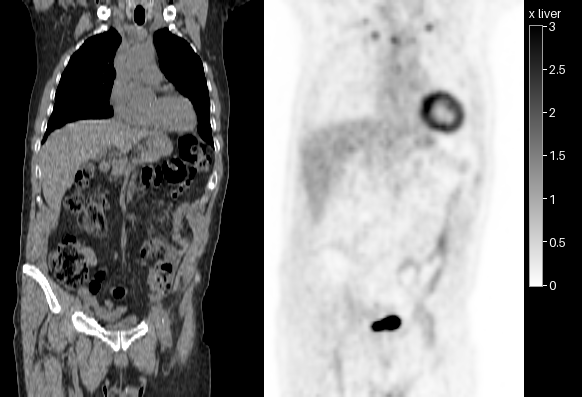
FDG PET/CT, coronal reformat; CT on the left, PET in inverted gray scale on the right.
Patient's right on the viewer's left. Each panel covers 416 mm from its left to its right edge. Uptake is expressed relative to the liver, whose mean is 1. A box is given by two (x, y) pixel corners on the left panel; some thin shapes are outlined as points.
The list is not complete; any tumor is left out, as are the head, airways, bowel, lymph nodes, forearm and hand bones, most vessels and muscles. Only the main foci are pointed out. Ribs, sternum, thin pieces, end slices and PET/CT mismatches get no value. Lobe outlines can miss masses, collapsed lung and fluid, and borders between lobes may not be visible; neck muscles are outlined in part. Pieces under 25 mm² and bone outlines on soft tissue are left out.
The plane lies in the middle of the trunk.
[{"structure": "bladder", "location": "(107, 316)-(136, 330)", "uptake": "peak above the display maximum of 3 x liver"}, {"structure": "gallbladder", "location": "(80, 163)-(85, 168)"}, {"structure": "liver", "location": "outline (86, 119) (95, 119) (96, 122) (97, 119) (114, 119) (115, 122) (122, 122) (123, 125) (129, 125) (130, 128) (139, 128) (140, 131) (150, 131) (150, 133) (146, 133) (145, 137) (142, 137) (137, 143) (133, 143) (131, 149) (127, 149) (126, 152) (121, 152) (112, 143) (106, 149) (102, 149) (95, 158) (86, 158) (85, 162) (82, 162) (75, 172) (71, 187) (67, 187) (61, 197) (58, 218) (56, 221) (52, 221) (48, 203) (42, 193) (42, 169) (40, 168) (42, 144) (46, 143) (49, 134) (52, 134) (53, 131) (61, 131) (66, 125) (73, 125) (74, 122) (85, 122)", "uptake": "mean uptake on this slice 1.0 times the whole liver's mean"}, {"structure": "lower lobe of the left lung", "location": "(199, 131)-(212, 143)"}, {"structure": "lower lobe of the right lung", "location": "outline (62, 88) (72, 88) (85, 100) (92, 100) (93, 103) (96, 103) (97, 106) (102, 106) (103, 109) (112, 109) (112, 115) (108, 115) (107, 118) (76, 118) (75, 121) (66, 121) (65, 124) (60, 124) (59, 127) (53, 127) (46, 134) (45, 140) (43, 140) (56, 102) (56, 91) (61, 91)", "uptake": "about 0.3 x liver"}, {"structure": "middle lobe of the right lung", "location": "(57, 69)-(115, 108)", "uptake": "about 0.3 x liver"}, {"structure": "upper lobe of the left lung", "location": "(154, 28)-(210, 130)", "uptake": "about 0.3 x liver"}, {"structure": "upper lobe of the right lung", "location": "(67, 28)-(120, 74)", "uptake": "about 0.3 x liver"}, {"structure": "pancreas", "location": "(111, 159)-(132, 177) and (140, 150)-(155, 162)", "uptake": "about 0.6 x liver"}, {"structure": "stomach with its contents", "location": "(146, 134)-(173, 158)", "uptake": "about 0.8 x liver"}, {"structure": "left lobe of the thyroid", "location": "(146, 6)-(151, 21)"}, {"structure": "right lobe of the thyroid", "location": "(126, 6)-(132, 18)"}, {"structure": "heart muscle", "location": "outline (163, 94) (180, 94) (181, 97) (187, 97) (190, 100) (196, 116) (196, 124) (192, 130) (182, 130) (181, 133) (178, 133) (177, 130) (163, 130) (162, 127) (158, 127) (157, 124) (153, 124) (147, 118) (147, 113) (155, 113) (166, 125) (171, 125) (172, 128) (187, 128) (191, 124) (190, 109) (186, 103) (182, 102) (181, 99) (168, 99) (167, 102) (157, 102) (157, 97) (162, 97)", "uptake": "peak above the display maximum of 3 x liver"}, {"structure": "right atrium", "location": "(110, 84)-(137, 124)", "uptake": "about 0.8 x liver"}, {"structure": "left ventricle", "location": "(147, 100)-(191, 127)", "uptake": "about 1.4 x liver"}, {"structure": "right ventricle", "location": "(133, 116)-(157, 127)", "uptake": "about 0.8 x liver"}, {"structure": "aorta", "location": "(127, 44)-(154, 71) and (132, 81)-(148, 105)", "uptake": "about 0.8 x liver"}, {"structure": "left external iliac or femoral artery", "location": "(153, 306)-(170, 340)"}, {"structure": "right external iliac or femoral artery", "location": "(83, 303)-(88, 308)"}, {"structure": "left external iliac or femoral vein", "location": "(149, 313)-(165, 337)"}, {"structure": "right external iliac or femoral vein", "location": "(85, 309)-(91, 318)"}, {"structure": "portal or splenic vein", "location": "(99, 150)-(105, 158) and (113, 159)-(115, 162)"}, {"structure": "pulmonary artery", "location": "(138, 66)-(161, 87)", "uptake": "about 0.8 x liver"}, {"structure": "right gluteus medius", "location": "(21, 291)-(33, 321)", "uptake": "about 0.4 x liver"}, {"structure": "right gluteus minimus", "location": "(29, 278)-(45, 315)", "uptake": "about 0.4 x liver"}, {"structure": "left iliopsoas muscle", "location": "(183, 294)-(186, 305)"}, {"structure": "right iliopsoas muscle", "location": "(51, 284)-(80, 315) and (49, 334)-(65, 352)", "uptake": "about 0.4 x liver"}, {"structure": "left pubis", "location": "(121, 322)-(147, 349)", "uptake": "about 0.5 x liver"}, {"structure": "right acetabulum and pubis", "location": "outline (75, 313) (82, 313) (86, 319) (92, 319) (103, 331) (116, 331) (118, 334) (118, 349) (113, 349) (110, 343) (106, 343) (101, 337) (95, 337) (94, 333) (83, 333) (82, 330) (76, 330) (72, 318)", "uptake": "about 0.5 x liver"}, {"structure": "right iliac bone", "location": "outline (23, 266) (35, 266) (40, 274) (43, 275) (58, 303) (59, 312) (52, 312) (41, 284) (35, 277) (26, 274) (23, 271)", "uptake": "about 0.4 x liver"}, {"structure": "left clavicle", "location": "(164, 6)-(175, 21)", "uptake": "about 0.3 x liver"}, {"structure": "right clavicle", "location": "(98, 6)-(109, 21)"}, {"structure": "right ribs", "location": "(94, 25)-(106, 33) and (76, 41)-(82, 49) and (64, 56)-(69, 65) and (56, 75)-(60, 83) and (51, 91)-(54, 99) and (48, 106)-(52, 115) and (42, 122)-(46, 133) and (35, 141)-(39, 152) and (36, 166)-(39, 177)"}, {"structure": "left ribs", "location": "(169, 25)-(181, 37) and (192, 44)-(195, 52) and (204, 63)-(206, 71) and (207, 81)-(211, 90) and (210, 103)-(214, 112) and (210, 119)-(215, 130) and (214, 141)-(219, 152) and (209, 172)-(217, 187)"}]
A focus of increased uptake lies in the chest, near the midline, next to the aorta, at (127, 38)-(135, 43); up to 1.9 x liver. A focus of increased uptake lies in the chest, left of the midline, next to the upper lobe of the left lung and a left rib, at (163, 25)-(167, 30); up to 1.6 x liver. Focal uptake in the right lung field, in or next to the upper lobe of the right lung, at (108, 34)-(113, 37): up to 1.5 x liver.